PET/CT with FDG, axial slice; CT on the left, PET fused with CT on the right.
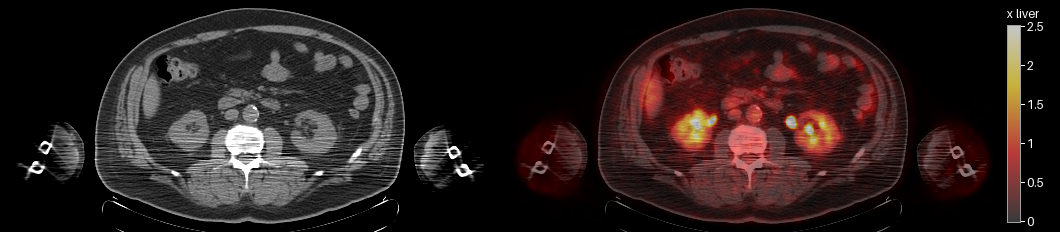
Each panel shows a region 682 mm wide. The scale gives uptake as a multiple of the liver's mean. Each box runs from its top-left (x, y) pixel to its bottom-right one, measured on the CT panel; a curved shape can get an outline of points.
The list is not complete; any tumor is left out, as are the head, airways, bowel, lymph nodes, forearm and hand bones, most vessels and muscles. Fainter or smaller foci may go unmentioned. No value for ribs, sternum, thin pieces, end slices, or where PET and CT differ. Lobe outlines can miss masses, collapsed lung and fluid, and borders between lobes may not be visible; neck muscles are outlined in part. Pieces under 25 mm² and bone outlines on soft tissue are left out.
Abdominal level.
| Structure | Location | Uptake |
|---|---|---|
| left kidney | (291, 110) to (336, 152) | mean uptake 1.2 times the liver's |
| right kidney | (168, 110) to (209, 150) | mean uptake 1.4 times the liver's |
| liver | (143, 74) to (159, 117) | here 0.9 times the whole liver's mean |
| pancreas | (231, 88) to (253, 99) | - |
| aorta | (243, 105) to (258, 121) | mean uptake 1.0 times the liver's |
| inferior vena cava | (224, 109) to (238, 119) | - |
| left deep back muscles | (251, 167) to (302, 204) | mean uptake 0.3 times the liver's |
| right deep back muscles | (189, 171) to (242, 204) | mean uptake 0.3 times the liver's |
| left psoas | (265, 129) to (280, 157) | mean uptake 0.2 times the liver's |
| right psoas | (211, 131) to (224, 159) | mean uptake 0.3 times the liver's |
| vertebra | (226, 126) to (263, 154) and outline (232, 158) (244, 165) (258, 158) (268, 163) (259, 162) (257, 166) (250, 168) (247, 172) (246, 183) (244, 171) (239, 167) (235, 167) (233, 163) (230, 162) | mean uptake 0.9 times the liver's |
| right rib | (172, 172) to (178, 175) | - |
| left rib | (315, 172) to (322, 175) | - |
Increased uptake in or close to the left kidney lies at (283, 116) to (292, 127), (302, 125) to (309, 134) and (308, 137) to (311, 141); brightest of these: peak above 2.5 times the liver's mean, the top of the scale. Increased uptake in or close to the right kidney lies at (187, 115) to (198, 130), (190, 132) to (195, 139) and (204, 117) to (212, 124); highest among them: peak above 2.5 times the liver's mean, the top of the scale.